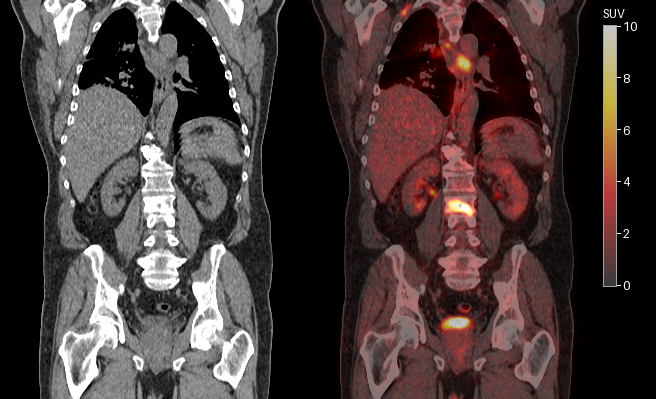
18F-FDG PET/CT, coronal view; CT on the left, PET fused with CT on the right.
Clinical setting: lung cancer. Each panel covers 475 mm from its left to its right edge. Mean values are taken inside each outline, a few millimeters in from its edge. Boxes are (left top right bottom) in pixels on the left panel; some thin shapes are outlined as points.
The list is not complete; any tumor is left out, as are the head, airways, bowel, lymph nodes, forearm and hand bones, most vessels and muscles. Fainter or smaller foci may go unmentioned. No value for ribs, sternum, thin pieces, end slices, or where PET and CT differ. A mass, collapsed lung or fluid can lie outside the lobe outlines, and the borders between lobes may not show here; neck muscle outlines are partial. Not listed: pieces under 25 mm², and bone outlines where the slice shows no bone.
The plane lies in the back part of the trunk.
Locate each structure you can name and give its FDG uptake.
| Structure | Location | Uptake |
|---|---|---|
| urinary bladder | (140 315 168 329) | peak above SUV 10, the top of the scale |
| left kidney | (183 159 226 218) | SUVmean 2.4, above the liver |
| right kidney | (100 155 137 216) | SUVmean 1.8, similar to the liver |
| liver | (65 86 140 201) | SUVmean 1.8 |
| left lower lobe | outline 189,73 198,81 226,81 229,100 232,110 238,118 239,125 222,115 214,115 213,113 186,119 176,127 177,149 175,153 173,124 178,111 177,90 185,94 190,92 196,96 205,96 202,93 198,93 197,90 200,89 198,85 193,85 192,87 184,85 183,82 194,83 and (174 77 176 81) | SUVmean 0.6, well below the liver |
| right lower lobe | (79 51 153 115) | SUVmean 0.6, well below the liver |
| left upper lobe | (161 2 224 81) | SUVmean 0.6, well below the liver |
| right upper lobe | (87 9 138 57) | SUVmean 0.5, well below the liver |
| spleen | (180 116 240 164) | SUVmean 1.5, below the liver |
| aorta | (156 92 177 143) and (159 34 177 59) | SUVmean 1.7, similar to the liver |
| pulmonary artery | (178 60 183 63) | - |
| left gluteus medius | (221 253 250 325) | SUVmean 0.9 |
| right gluteus medius | (56 255 87 334) | SUVmean 0.9 |
| left gluteus minimus | (216 283 232 329) | SUVmean 1.0 |
| right gluteus minimus | outline 88,279 94,281 96,288 93,308 83,325 71,329 72,324 80,316 86,301 86,281 | SUVmean 1.0 |
| left psoas | (176 187 197 248) | SUVmean 0.9 |
| left iliacus | (197 259 207 276) | - |
| right psoas | (119 191 140 252) | SUVmean 0.8 |
| right iliopsoas | (105 257 121 286) | SUVmean 0.9 |
| left ilium and acetabulum | (191 244 225 349) | SUVmean 1.2 |
| left inferior pubic (ischiopubic) ramus | (172 356 183 370) | SUVmean 0.9 |
| right ilium and acetabulum | outline 89,245 97,245 99,247 101,276 116,294 115,308 121,320 122,334 124,335 122,342 119,340 118,333 110,325 90,321 93,307 95,306 97,279 93,278 90,260 85,254 82,254 82,251 | SUVmean 1.1 |
| right inferior pubic (ischiopubic) ramus | (133 356 143 370) | - |
| sacrum | (145 277 177 289) | SUVmean 1.2 |
| left femur | (202 326 253 389) | SUVmean 0.7 |
| right femur | (59 322 116 398) | SUVmean 0.7 |
| right humerus | (44 0 61 16) | SUVmean 0.3 |
| left scapula | (214 0 242 25) | SUVmean 1.0 |
| right scapula | (53 0 84 44) | SUVmean 0.9 |
| vertebrae (parts of 11 levels) | (125 0 159 10) and (140 11 160 25) and (145 24 159 38) and (150 39 155 40) and (150 148 157 151) and (144 154 169 168) and (142 172 173 190) and (142 195 173 211) and (146 214 173 226) and (165 229 171 231) and (165 234 177 244) and (144 236 154 244) and (153 249 169 252) and (138 253 184 274) | SUVmean 1.7 away from the focus |
| right ribs | (112 0 124 6) and (136 11 138 16) and (93 22 99 31) and (84 47 89 53) and (77 66 81 74) and (72 84 78 95) and (70 101 76 110) and (68 114 72 125) and (61 135 66 143) and (61 155 64 164) and (64 180 67 188) and (70 199 74 205) | - |
| left ribs | (160 7 163 14) and (197 17 205 25) and (211 37 217 46) and (219 54 224 63) and (225 71 230 80) and (229 88 234 96) and (233 103 239 111) and (241 124 246 134) and (244 144 248 154) and (243 170 246 179) and (236 195 240 199) | - |
Increased uptake in or close to the right kidney lies at (115 182 118 184), (116 202 119 207) and (129 189 134 196); highest among them: peak SUV 6.7 in this picture.
There is a focus of increased uptake at the edge of the spine (peak above SUV 10, the top of the scale), at (145 199 172 216). There is a focus of increased uptake in the chest, near the midline, next to the aorta and the right lower lobe (peak SUV 9.4 in this picture), at (148 52 170 74). A focus of increased uptake lies in the chest, right of the midline, next to the right lower lobe, at (130 41 151 57); peak SUV 6.6 in this picture. A focus of increased uptake lies in the lower neck or upper chest, right of the midline, at (99 4 108 16); peak SUV 6.0 in this picture. Focal uptake in the chest, near the midline, next to the right lower lobe, at (150 92 155 115): peak SUV 3.5 in this picture.